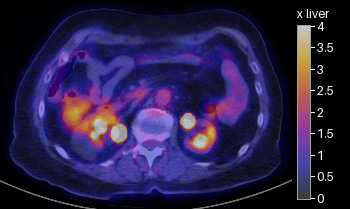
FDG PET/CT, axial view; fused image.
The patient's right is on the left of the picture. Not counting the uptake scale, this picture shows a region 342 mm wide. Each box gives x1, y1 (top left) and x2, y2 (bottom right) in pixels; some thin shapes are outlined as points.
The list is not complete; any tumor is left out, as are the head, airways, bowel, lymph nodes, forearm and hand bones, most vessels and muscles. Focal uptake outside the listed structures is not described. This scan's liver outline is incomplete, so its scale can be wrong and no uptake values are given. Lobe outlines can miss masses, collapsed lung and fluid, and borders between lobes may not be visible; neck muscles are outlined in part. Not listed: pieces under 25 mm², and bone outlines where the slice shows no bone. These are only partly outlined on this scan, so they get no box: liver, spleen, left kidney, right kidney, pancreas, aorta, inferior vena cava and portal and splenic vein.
Abdomen.
Anatomy:
Left deep back muscles: x1=154 y1=156 x2=198 y2=180
Right deep back muscles: x1=97 y1=158 x2=146 y2=181
Left psoas: x1=171 y1=132 x2=175 y2=143
Right psoas: x1=128 y1=135 x2=131 y2=142
Vertebrae (parts of two levels): x1=138 y1=109 x2=171 y2=125 and x1=133 y1=128 x2=168 y2=142 and outline 136,146 140,146 149,152 157,148 161,151 152,159 150,166 148,158 144,154 138,153 133,156 130,152 124,153
Right ribs: x1=44 y1=71 x2=50 y2=82 and x1=39 y1=101 x2=43 y2=116 and x1=55 y1=145 x2=66 y2=158 and x1=100 y1=161 x2=111 y2=165
Left ribs: x1=251 y1=63 x2=258 y2=72 and x1=255 y1=82 x2=261 y2=93 and x1=258 y1=113 x2=262 y2=125 and x1=239 y1=144 x2=248 y2=155 and x1=196 y1=163 x2=210 y2=165